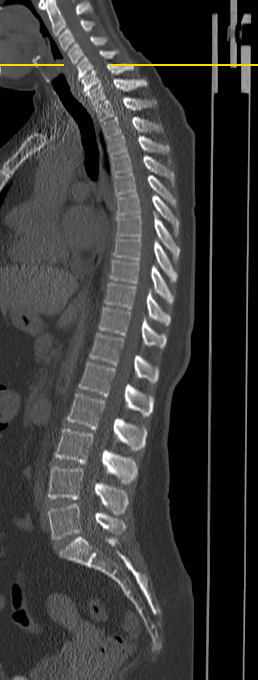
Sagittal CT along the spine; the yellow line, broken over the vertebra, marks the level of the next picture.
The slice is at C5.
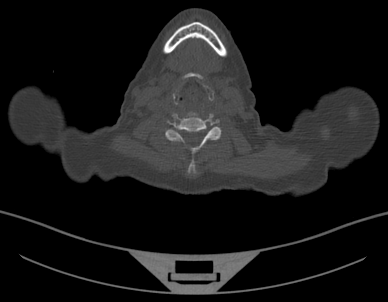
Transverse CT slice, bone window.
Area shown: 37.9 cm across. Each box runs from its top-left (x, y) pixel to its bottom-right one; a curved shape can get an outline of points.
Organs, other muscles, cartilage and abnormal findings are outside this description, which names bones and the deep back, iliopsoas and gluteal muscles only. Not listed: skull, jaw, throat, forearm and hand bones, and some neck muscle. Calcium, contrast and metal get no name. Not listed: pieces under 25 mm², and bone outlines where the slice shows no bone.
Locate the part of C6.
At (190, 127) to (220, 154) and (169, 130) to (181, 139) and (189, 158) to (194, 172).
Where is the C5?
At (167, 113) to (218, 131) and (166, 130) to (177, 140).
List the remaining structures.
Left paraspinal muscles (part): (199, 144) to (226, 168)
Right paraspinal muscles (part): (159, 144) to (181, 165)